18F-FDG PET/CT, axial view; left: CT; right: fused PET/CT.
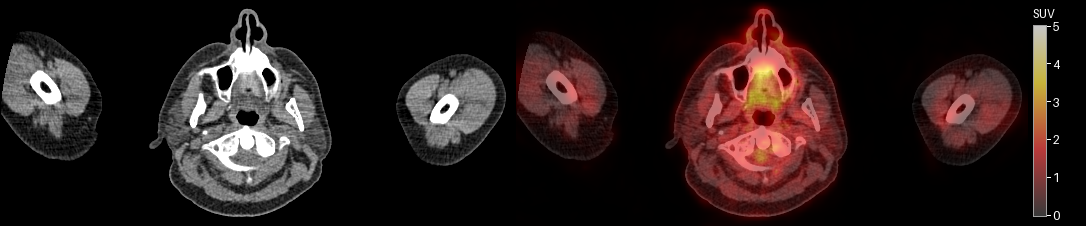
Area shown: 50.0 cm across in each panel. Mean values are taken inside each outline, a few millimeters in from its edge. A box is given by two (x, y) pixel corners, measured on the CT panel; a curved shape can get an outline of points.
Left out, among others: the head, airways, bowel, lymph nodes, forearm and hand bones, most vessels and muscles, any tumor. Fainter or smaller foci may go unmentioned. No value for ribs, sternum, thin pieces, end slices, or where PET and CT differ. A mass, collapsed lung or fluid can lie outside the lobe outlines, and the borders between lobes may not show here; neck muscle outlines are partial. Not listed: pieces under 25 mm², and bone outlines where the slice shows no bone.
Level of the upper cervical spine.
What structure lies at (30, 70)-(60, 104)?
Right humerus, SUVmean 0.9.
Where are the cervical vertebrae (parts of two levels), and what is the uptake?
Outline (244, 127) (270, 136) (274, 141) (273, 154) (261, 154) (257, 139) (251, 132) (241, 134) (237, 138) (236, 150) (227, 156) (232, 164) (248, 167) (247, 170) (232, 169) (211, 150) (204, 149) (204, 144) and (240, 133)-(253, 147) and (280, 138)-(288, 147); SUVmean 1.8.
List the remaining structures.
Left humerus: (430, 93)-(458, 123); SUVmean 1.0
There is a focus of increased uptake at the level of the upper neck, over 4 cm in front of the spine, near the midline (peak SUV 3.8 in this picture), at (242, 68)-(255, 82). Focal uptake at the level of the upper neck, near the midline, in front of the spine, at (234, 91)-(248, 101): peak SUV 3.5 in this picture.